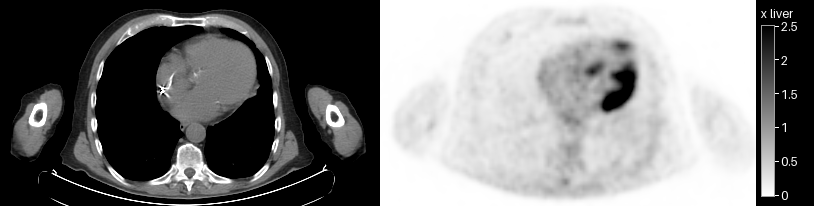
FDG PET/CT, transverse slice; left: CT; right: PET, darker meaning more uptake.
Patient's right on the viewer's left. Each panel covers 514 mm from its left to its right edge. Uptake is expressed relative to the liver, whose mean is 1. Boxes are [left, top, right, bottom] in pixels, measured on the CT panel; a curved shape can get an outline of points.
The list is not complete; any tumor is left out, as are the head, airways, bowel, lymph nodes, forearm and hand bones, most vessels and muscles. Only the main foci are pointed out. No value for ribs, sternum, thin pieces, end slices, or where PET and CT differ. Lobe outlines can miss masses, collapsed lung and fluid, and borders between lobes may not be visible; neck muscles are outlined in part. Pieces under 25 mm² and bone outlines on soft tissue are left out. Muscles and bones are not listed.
Thoracic level.
The left lower lobe is at [205, 92, 274, 177], mean uptake 0.5 times the liver's. The right lower lobe is at [96, 94, 182, 180], mean uptake 0.3 times the liver's. The right middle lobe is at [96, 26, 200, 107], mean uptake 0.2 times the liver's. Left upper lobe: [255, 48, 271, 95] and [225, 29, 246, 38]. Myocardium outline 230,44 242,45 250,51 254,58 256,74 249,95 238,105 223,110 221,107 235,98 247,81 249,70 246,58 239,51 233,50 227,53 212,71 199,72 199,70 218,51: mean uptake 2.2 times the liver's. Left atrium, [173, 88, 220, 120], mean uptake 0.8 times the liver's. Right atrium [156, 56, 186, 102]: mean uptake 0.8 times the liver's. Left ventricle, [196, 51, 248, 106], mean uptake 1.3 times the liver's. The right ventricle is at [179, 34, 231, 71], mean uptake 0.8 times the liver's. Aorta [186, 123, 205, 142]: mean uptake 0.7 times the liver's.